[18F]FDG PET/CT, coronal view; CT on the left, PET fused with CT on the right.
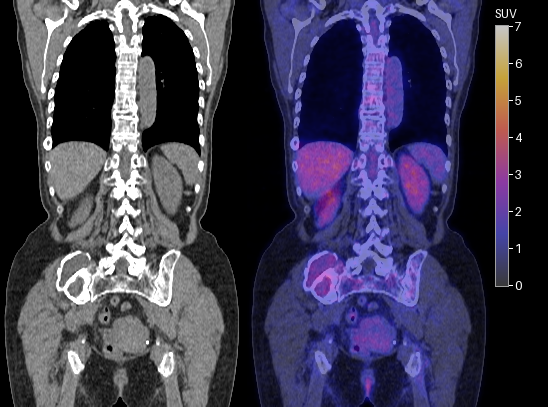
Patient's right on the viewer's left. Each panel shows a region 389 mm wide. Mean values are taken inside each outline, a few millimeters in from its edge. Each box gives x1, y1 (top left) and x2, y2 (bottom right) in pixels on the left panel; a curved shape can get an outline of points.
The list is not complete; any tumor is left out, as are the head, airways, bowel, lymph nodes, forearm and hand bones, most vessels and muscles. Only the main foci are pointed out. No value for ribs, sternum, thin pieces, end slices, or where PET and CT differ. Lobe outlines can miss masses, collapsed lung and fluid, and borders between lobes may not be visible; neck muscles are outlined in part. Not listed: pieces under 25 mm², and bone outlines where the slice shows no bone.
The plane lies in the back part of the trunk.
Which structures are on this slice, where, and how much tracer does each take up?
Outlined structures:
Left kidney: x1=151 y1=154 x2=181 y2=213; SUVmean 2.8
Right kidney: x1=70 y1=210 x2=86 y2=224
Liver: x1=50 y1=143 x2=105 y2=198; SUVmean 2.7
Left lower lobe: x1=142 y1=58 x2=199 y2=153; SUVmean 0.5
Right lower lobe: x1=51 y1=62 x2=114 y2=149; SUVmean 0.6
Left upper lobe: x1=142 y1=15 x2=193 y2=59; SUVmean 0.5
Right upper lobe: x1=59 y1=21 x2=114 y2=74; SUVmean 0.5
Spleen: x1=161 y1=144 x2=197 y2=185; SUVmean 1.8
Aorta: x1=139 y1=56 x2=155 y2=128; SUVmean 1.7
Left deep back muscles: x1=134 y1=201 x2=154 y2=245 and x1=132 y1=0 x2=139 y2=3
Right deep back muscles: x1=90 y1=212 x2=117 y2=254 and x1=102 y1=0 x2=116 y2=7 and x1=107 y1=203 x2=113 y2=205; SUVmean 0.9
Left gluteus maximus: x1=178 y1=289 x2=220 y2=406; SUVmean 0.6
Right gluteus maximus: x1=19 y1=281 x2=62 y2=406; SUVmean 0.6
Left gluteus medius: x1=172 y1=257 x2=197 y2=307; SUVmean 0.7
Right gluteus medius: x1=45 y1=272 x2=53 y2=288
Left ilium: x1=153 y1=249 x2=179 y2=305; SUVmean 1.7
Left ischium: x1=158 y1=353 x2=173 y2=376; SUVmean 1.1
Left hip bone: x1=156 y1=341 x2=158 y2=344
Right ilium: x1=56 y1=249 x2=89 y2=303; SUVmean 2.1
Right ischium: x1=68 y1=351 x2=83 y2=372; SUVmean 1.2
Sacrum: x1=89 y1=263 x2=155 y2=301; SUVmean 1.7
Left clavicle: x1=169 y1=0 x2=182 y2=5
Right clavicle: x1=61 y1=0 x2=77 y2=8; SUVmean 1.0
Left scapula: outline 183,0 186,0 190,8 194,8 195,9 201,9 202,11 202,14 203,15 203,29 204,30 205,37 207,41 207,46 208,47 208,63 209,64 209,67 210,68 210,82 209,83 206,83 208,80 208,77 209,76 209,69 207,65 207,54 208,53 208,51 207,50 206,39 200,27 200,24 198,22 197,22 196,20 194,20 194,19 192,18 192,17 190,16 189,14 187,14 186,12 183,12 183,11 181,10 181,8 180,7 180,2 182,2; SUVmean 0.9
Right scapula: outline 65,6 67,8 66,14 62,23 53,28 47,41 47,48 44,58 44,74 42,77 44,91 42,91 41,84 44,63 43,60 46,41 48,38 48,30 46,27 45,19 46,17 50,17 54,21 58,21 64,14; SUVmean 0.8
Vertebrae (parts of 17 levels): x1=114 y1=0 x2=135 y2=12 and x1=129 y1=4 x2=144 y2=20 and x1=103 y1=9 x2=120 y2=22 and x1=132 y1=21 x2=136 y2=31 and x1=116 y1=23 x2=122 y2=31 and x1=118 y1=36 x2=138 y2=50 and x1=118 y1=51 x2=136 y2=65 and x1=116 y1=66 x2=136 y2=80 and x1=115 y1=79 x2=135 y2=93 and x1=114 y1=94 x2=136 y2=108 and x1=113 y1=109 x2=136 y2=121 and x1=112 y1=120 x2=138 y2=136 and x1=111 y1=137 x2=138 y2=151 and x1=112 y1=154 x2=117 y2=166 and x1=131 y1=154 x2=136 y2=166 and x1=104 y1=171 x2=145 y2=198 and x1=111 y1=188 x2=115 y2=196 and x1=135 y1=188 x2=140 y2=196 and x1=118 y1=199 x2=135 y2=215 and x1=118 y1=216 x2=132 y2=233 and x1=107 y1=233 x2=141 y2=254 and x1=141 y1=246 x2=144 y2=252 and x1=104 y1=251 x2=141 y2=267; SUVmean 1.8
Right ribs: outline 96,11 101,11 103,16 100,16 99,18 92,18 88,22 78,25 78,23 84,17 87,17 88,15 95,13 and x1=109 y1=24 x2=114 y2=29 and x1=114 y1=36 x2=118 y2=42 and x1=63 y1=38 x2=70 y2=46 and x1=115 y1=47 x2=118 y2=55 and x1=57 y1=54 x2=61 y2=65 and x1=52 y1=73 x2=58 y2=82 and x1=48 y1=90 x2=53 y2=98 and x1=48 y1=103 x2=53 y2=113 and x1=46 y1=118 x2=51 y2=128 and x1=43 y1=137 x2=51 y2=149 and x1=45 y1=161 x2=49 y2=172 and x1=104 y1=161 x2=110 y2=170 and x1=49 y1=186 x2=53 y2=194 and x1=57 y1=206 x2=61 y2=211
Left ribs: outline 148,4 159,9 171,11 177,20 173,20 161,12 153,12 152,10 147,10 145,12 145,8 and x1=139 y1=21 x2=142 y2=25 and x1=184 y1=30 x2=191 y2=40 and x1=138 y1=34 x2=141 y2=40 and x1=193 y1=47 x2=197 y2=57 and x1=196 y1=64 x2=201 y2=74 and x1=198 y1=81 x2=204 y2=89 and x1=198 y1=98 x2=202 y2=108 and x1=198 y1=114 x2=201 y2=125 and x1=200 y1=135 x2=202 y2=145 and x1=139 y1=156 x2=144 y2=166 and x1=198 y1=161 x2=202 y2=170 and x1=195 y1=184 x2=199 y2=192 and x1=186 y1=206 x2=189 y2=211